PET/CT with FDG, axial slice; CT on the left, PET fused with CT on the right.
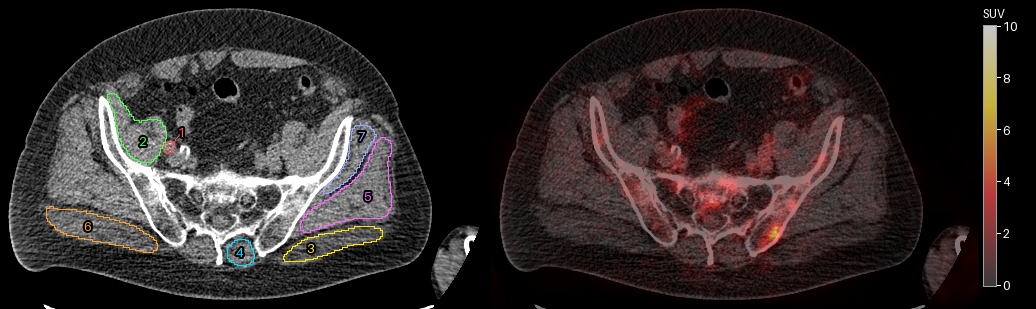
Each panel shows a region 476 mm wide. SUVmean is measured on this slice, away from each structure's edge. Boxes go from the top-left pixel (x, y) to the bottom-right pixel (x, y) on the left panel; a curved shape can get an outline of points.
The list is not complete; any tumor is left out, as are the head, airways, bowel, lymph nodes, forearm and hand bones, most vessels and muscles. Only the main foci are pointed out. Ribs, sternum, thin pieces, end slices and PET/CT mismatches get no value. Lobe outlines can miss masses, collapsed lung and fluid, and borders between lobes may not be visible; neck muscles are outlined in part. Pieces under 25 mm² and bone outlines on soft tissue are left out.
The slice passes through the pelvis.
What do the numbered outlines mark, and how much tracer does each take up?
1: right iliac artery
2: right iliopsoas, SUVmean 0.5
3: left gluteus maximus, SUVmean 0.5
4: left deep back muscles, SUVmean 0.8
5: left gluteus medius, SUVmean 0.4
6: right gluteus maximus, SUVmean 0.3
7: left gluteus minimus, SUVmean 0.6
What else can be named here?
Left iliac artery: (274, 143) to (279, 150)
Left iliac vein: (264, 149) to (282, 170); SUVmean 2.1
Right iliac vein: (167, 149) to (183, 165)
Right deep back muscles: (184, 236) to (213, 262); SUVmean 0.5
Right gluteus medius: (49, 111) to (137, 215); SUVmean 0.5
Right gluteus minimus: outline (86, 103) (91, 103) (96, 109) (100, 144) (120, 176) (104, 167) (90, 148) (83, 115); SUVmean 0.7
Left iliopsoas: (280, 103) to (348, 175); SUVmean 0.7
Left ilium: outline (348, 116) (352, 118) (349, 144) (338, 174) (312, 198) (287, 240) (277, 249) (259, 255) (256, 239) (290, 194) (291, 176) (312, 175) (325, 163) (336, 133); SUVmean 1.5 outside the focus
Right ilium: outline (101, 96) (111, 109) (115, 134) (123, 151) (154, 171) (152, 178) (160, 188) (161, 198) (175, 226) (183, 230) (184, 240) (177, 246) (162, 240) (153, 230) (129, 179) (104, 151) (98, 112); SUVmean 1.2
Sacrum: (153, 171) to (292, 252); SUVmean 1.3
Focal uptake in the left ilium, at (276, 225) to (287, 240): peak SUV 6.6 in this picture.